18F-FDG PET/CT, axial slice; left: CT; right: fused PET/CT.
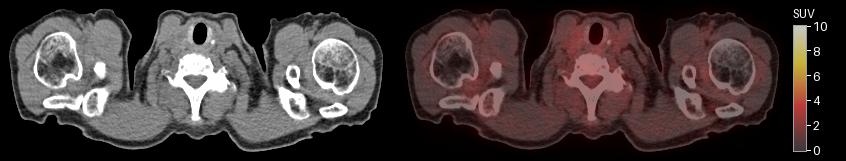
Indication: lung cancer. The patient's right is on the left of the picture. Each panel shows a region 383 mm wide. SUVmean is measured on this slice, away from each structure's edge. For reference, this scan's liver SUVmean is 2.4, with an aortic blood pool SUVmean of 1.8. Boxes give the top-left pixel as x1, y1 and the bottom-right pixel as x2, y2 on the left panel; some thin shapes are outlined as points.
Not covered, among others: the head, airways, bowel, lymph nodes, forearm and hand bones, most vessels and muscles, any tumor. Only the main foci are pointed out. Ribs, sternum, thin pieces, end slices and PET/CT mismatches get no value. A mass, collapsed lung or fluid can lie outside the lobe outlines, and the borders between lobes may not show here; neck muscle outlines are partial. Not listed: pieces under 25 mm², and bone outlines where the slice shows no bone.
Lower neck.
Right thyroid lobe at x1=181 y1=40 x2=185 y2=48. Left deep back muscles (part), x1=202 y1=92 x2=227 y2=117, SUVmean 1.1. The right deep back muscles (part) are at x1=158 y1=88 x2=186 y2=114, SUVmean 1.2. Left clavicle x1=277 y1=86 x2=306 y2=118: SUVmean 0.8. Right clavicle, x1=82 y1=88 x2=110 y2=116, SUVmean 1.2. Left humerus x1=312 y1=39 x2=358 y2=94: SUVmean 0.5. Right humerus x1=34 y1=32 x2=81 y2=89: SUVmean 0.6. Left scapula x1=320 y1=103 x2=346 y2=118 and x1=287 y1=66 x2=301 y2=92: SUVmean 0.7. Right scapula x1=44 y1=94 x2=82 y2=109 and x1=94 y1=62 x2=106 y2=78: SUVmean 0.8. Vertebrae (parts of three levels) x1=184 y1=54 x2=200 y2=60 and outline 199,58 211,61 215,74 224,68 226,80 221,90 206,89 198,105 198,119 193,119 187,92 180,85 173,85 162,71 177,74 179,61 and x1=225 y1=80 x2=234 y2=88: SUVmean 1.4.